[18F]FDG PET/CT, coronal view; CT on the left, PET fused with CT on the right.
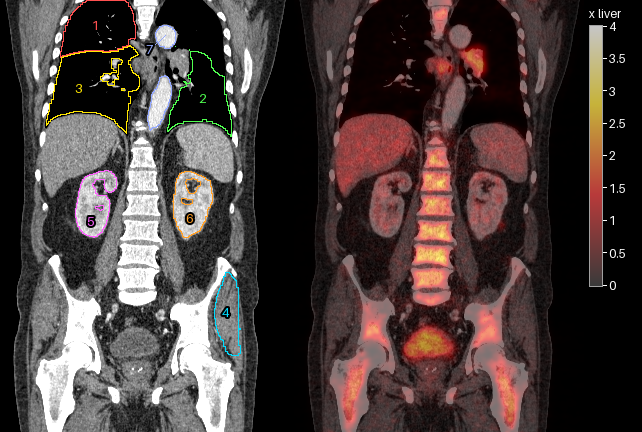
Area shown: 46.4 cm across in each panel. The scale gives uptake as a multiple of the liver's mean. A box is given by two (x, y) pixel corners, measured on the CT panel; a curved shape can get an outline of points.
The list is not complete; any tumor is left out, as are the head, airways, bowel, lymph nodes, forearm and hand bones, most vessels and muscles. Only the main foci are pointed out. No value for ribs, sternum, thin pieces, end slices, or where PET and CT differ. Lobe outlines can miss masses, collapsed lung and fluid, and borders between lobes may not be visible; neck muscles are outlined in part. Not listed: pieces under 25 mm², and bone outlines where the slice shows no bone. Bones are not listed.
The plane lies in the back part of the trunk.
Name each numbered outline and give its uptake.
1: right upper lobe, mean uptake 0.1 times the liver's
2: left lower lobe, mean uptake 0.1 times the liver's
3: right lower lobe, mean uptake 0.1 times the liver's
4: left gluteus medius, mean uptake 0.2 times the liver's
5: right kidney, mean uptake 0.6 times the liver's
6: left kidney, mean uptake 0.6 times the liver's
7: aorta, mean uptake 0.3 times the liver's
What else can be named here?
Right adrenal gland: (112, 137)-(122, 153)
Liver: (40, 114)-(117, 195); mean uptake on this slice 0.9 times the whole liver's mean
Left upper lobe: (156, 0)-(224, 75); mean uptake 0.1 times the liver's
Spleen: (176, 122)-(233, 181); mean uptake 0.6 times the liver's
Pulmonary artery: (180, 56)-(188, 73)
Right gluteus medius: (29, 267)-(57, 364); mean uptake 0.2 times the liver's
Left gluteus minimus: (206, 313)-(222, 357); mean uptake 0.2 times the liver's
Right gluteus minimus: outline (62, 302) (67, 307) (67, 327) (64, 332) (64, 338) (61, 344) (45, 357) (43, 355) (56, 337); mean uptake 0.2 times the liver's
Left psoas: (159, 197)-(181, 286); mean uptake 0.2 times the liver's
Left iliacus: (184, 285)-(205, 301); mean uptake 0.2 times the liver's
Right psoas: (96, 194)-(123, 284); mean uptake 0.3 times the liver's
Right iliopsoas: (73, 285)-(91, 299); mean uptake 0.2 times the liver's
There is a focus of increased uptake in the chest, left of the midline, next to the left upper lobe and the pulmonary artery (peak uptake 2.1 times the liver's mean), at (169, 48)-(183, 63). Focal uptake in the pulmonary artery, at (181, 61)-(187, 66): peak uptake 2.1 times the liver's mean. There is a focus of increased uptake in the chest, near the midline (peak uptake 1.9 times the liver's mean), at (143, 62)-(156, 72).
Further areas of uptake in the abdomen or pelvis: (115, 331)-(147, 351) and (215, 400)-(218, 410); highest among them: peak uptake 2.6 times the liver's mean.